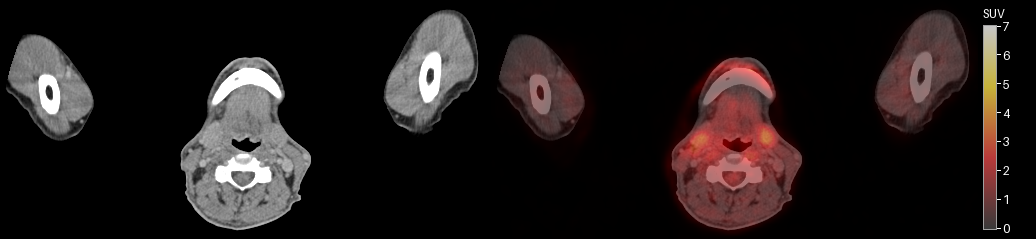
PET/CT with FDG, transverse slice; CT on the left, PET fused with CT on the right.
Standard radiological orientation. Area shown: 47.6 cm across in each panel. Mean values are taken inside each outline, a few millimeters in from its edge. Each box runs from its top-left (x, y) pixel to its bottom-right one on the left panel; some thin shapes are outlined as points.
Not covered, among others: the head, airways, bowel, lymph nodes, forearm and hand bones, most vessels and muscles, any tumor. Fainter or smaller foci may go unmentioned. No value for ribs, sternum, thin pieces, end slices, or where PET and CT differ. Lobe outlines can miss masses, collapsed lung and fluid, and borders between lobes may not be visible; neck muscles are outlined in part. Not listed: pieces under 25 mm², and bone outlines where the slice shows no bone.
Level of the middle cervical spine.
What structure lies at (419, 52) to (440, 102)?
Left humerus, SUVmean about 0.5.
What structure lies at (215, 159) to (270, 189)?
Cervical vertebra, SUVmean about 1.4.
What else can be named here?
Right humerus: (38, 73) to (59, 113); SUVmean about 0.8
Focal uptake at the level of the middle of the neck, left of the midline, in front of the spine, at (270, 130) to (280, 143): peak SUV 3.5 in this picture. A focus of increased uptake lies at the level of the middle of the neck, right of the midline, in front of the spine, at (201, 135) to (214, 149); peak SUV 3.4 in this picture.